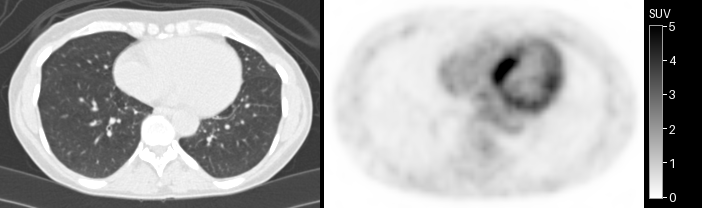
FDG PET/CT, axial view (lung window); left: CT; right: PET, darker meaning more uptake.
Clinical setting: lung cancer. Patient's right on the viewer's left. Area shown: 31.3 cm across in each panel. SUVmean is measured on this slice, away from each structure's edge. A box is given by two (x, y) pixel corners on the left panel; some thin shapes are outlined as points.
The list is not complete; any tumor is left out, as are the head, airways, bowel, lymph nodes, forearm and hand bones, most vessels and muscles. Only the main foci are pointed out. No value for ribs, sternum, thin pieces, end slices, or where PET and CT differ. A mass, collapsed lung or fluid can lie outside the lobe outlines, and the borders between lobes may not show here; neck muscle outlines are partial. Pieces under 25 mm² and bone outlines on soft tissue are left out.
The slice passes through the chest.
Anatomy and uptake:
Left lower lobe: (178, 75)-(280, 178); SUVmean about 0.4
Right lower lobe: (38, 74)-(152, 178); SUVmean about 0.4
Right middle lobe: (41, 31)-(136, 85); SUVmean about 0.3
Left upper lobe: (226, 37)-(277, 81); SUVmean about 0.5
Myocardium: outline (213, 45) (226, 46) (236, 52) (242, 81) (236, 96) (225, 108) (206, 114) (197, 110) (195, 103) (216, 105) (232, 88) (233, 66) (229, 57) (222, 51) (210, 53) (184, 70) (179, 82) (173, 78) (173, 72) (189, 55); SUVmean about 3.2
Left atrium: (167, 85)-(194, 102); SUVmean about 3.1
Right atrium: (113, 51)-(171, 99); SUVmean about 1.7
Left ventricle: (180, 52)-(232, 105); SUVmean about 2.3
Right ventricle: (144, 35)-(216, 73); SUVmean about 1.9
Aorta: (172, 109)-(199, 134); SUVmean about 1.7
Left deep back muscles: (164, 162)-(203, 187); SUVmean about 0.7
Right deep back muscles: (118, 163)-(156, 188); SUVmean about 0.9
Vertebrae (parts of two levels): (144, 132)-(172, 144) and (164, 148)-(176, 155) and (141, 149)-(152, 156) and (140, 154)-(176, 175)
Right ribs: (72, 25)-(91, 36) and (36, 49)-(49, 65) and (33, 86)-(39, 105) and (40, 129)-(49, 153) and (130, 143)-(143, 161) and (80, 180)-(105, 187)
Left ribs: (228, 31)-(254, 47) and (277, 66)-(286, 82) and (283, 99)-(286, 116) and (269, 135)-(279, 155) and (172, 141)-(197, 169) and (213, 179)-(240, 187)